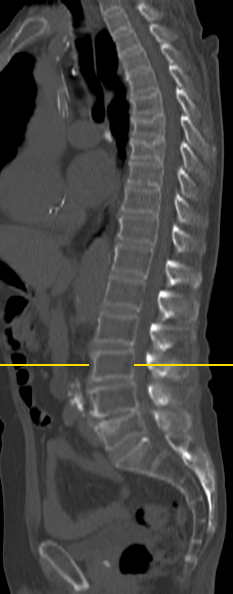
Sagittal CT along the spine; the yellow line, broken over the vertebra, marks the level of the next picture.
The slice is at L3.
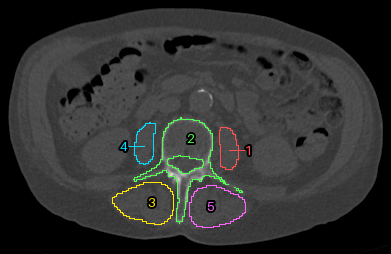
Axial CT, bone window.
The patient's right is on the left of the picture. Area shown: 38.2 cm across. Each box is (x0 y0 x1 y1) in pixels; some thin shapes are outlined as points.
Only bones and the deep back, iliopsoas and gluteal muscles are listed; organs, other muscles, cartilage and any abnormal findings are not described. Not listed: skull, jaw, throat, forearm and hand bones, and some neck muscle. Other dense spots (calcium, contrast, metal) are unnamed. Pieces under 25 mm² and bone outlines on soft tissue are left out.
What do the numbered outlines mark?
1: left psoas
2: L3 vertebra
3: right deep back muscles
4: right psoas
5: left deep back muscles